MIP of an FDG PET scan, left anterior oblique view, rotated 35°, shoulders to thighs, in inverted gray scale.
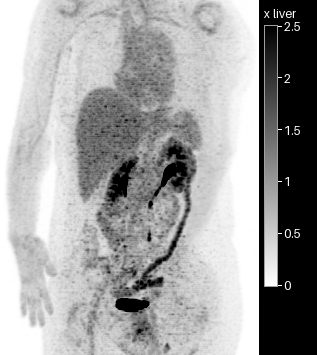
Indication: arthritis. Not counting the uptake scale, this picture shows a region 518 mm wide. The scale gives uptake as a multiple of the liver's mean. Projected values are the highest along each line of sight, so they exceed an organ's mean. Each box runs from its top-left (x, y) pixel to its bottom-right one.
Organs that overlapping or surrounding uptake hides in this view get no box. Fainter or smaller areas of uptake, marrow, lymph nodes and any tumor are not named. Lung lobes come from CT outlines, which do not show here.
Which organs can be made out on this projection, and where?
| Structure | Location | Uptake |
|---|---|---|
| liver | (71, 86) to (173, 208) | projected value about 1.4 x the liver's mean |
| spleen | (166, 104) to (202, 150) | projected value about 1.1 x the liver's mean |
| left kidney | (160, 135) to (194, 195) | peak above 2.5 times the liver's mean, the top of the scale |
| right kidney | (102, 151) to (141, 209) | peak above 2.5 times the liver's mean, the top of the scale |
| urinary bladder | (113, 292) to (152, 315) | peak above 2.5 times the liver's mean, the top of the scale |
Further increased uptake at (141, 226) to (183, 281), (139, 279) to (151, 289), (147, 200) to (153, 209), (136, 328) to (143, 335) and (131, 284) to (139, 291) (highest among them: peak above 2.5 times the liver's mean, the top of the scale) lies outside the named organs, though on this projection it may overlap them.